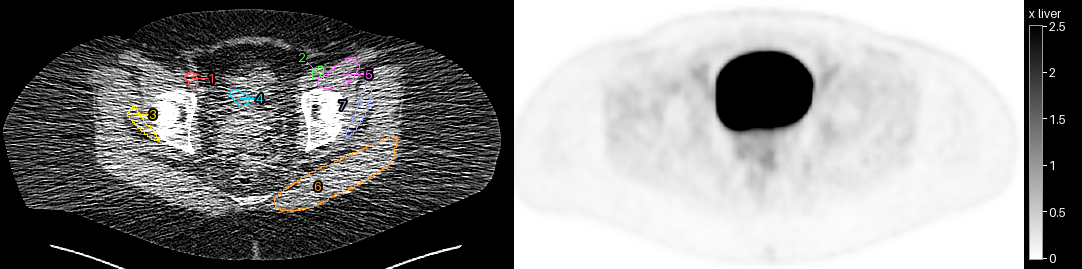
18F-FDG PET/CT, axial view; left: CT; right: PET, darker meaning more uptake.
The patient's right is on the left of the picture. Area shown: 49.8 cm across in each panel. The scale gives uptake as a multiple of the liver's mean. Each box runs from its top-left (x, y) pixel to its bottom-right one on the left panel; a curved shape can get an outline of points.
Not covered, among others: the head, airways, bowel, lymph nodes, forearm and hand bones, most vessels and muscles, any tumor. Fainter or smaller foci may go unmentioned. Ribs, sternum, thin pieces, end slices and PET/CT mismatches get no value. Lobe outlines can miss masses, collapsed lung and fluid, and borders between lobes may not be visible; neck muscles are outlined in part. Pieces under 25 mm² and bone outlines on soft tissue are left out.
Pelvis.
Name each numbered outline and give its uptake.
1: right external iliac or femoral vein
2: left external iliac or femoral artery
3: right gluteus minimus
4: urinary bladder
5: left iliopsoas, mean uptake 0.4 times the liver's
6: left gluteus maximus, mean uptake 0.2 times the liver's
7: left gluteus minimus
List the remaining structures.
Right external iliac or femoral artery: (175, 68) to (183, 76)
Left external iliac or femoral vein: (298, 72) to (311, 88)
Right gluteus maximus: outline (103, 135) (127, 151) (185, 172) (211, 186) (227, 200) (227, 210) (222, 214) (200, 213) (131, 184) (107, 170) (100, 159); mean uptake 0.2 times the liver's
Left gluteus medius: (355, 86) to (396, 145); mean uptake 0.3 times the liver's
Right gluteus medius: (95, 91) to (140, 150); mean uptake 0.4 times the liver's
Right iliopsoas: (141, 61) to (182, 88); mean uptake 0.4 times the liver's
Left ilium and acetabulum: (301, 89) to (345, 151); mean uptake 0.4 times the liver's
Right ilium and acetabulum: (154, 89) to (196, 153); mean uptake 0.4 times the liver's
Coccyx or lowest sacrum: (238, 197) to (267, 204)
Left femur: (318, 101) to (346, 123)
Right femur: (149, 100) to (179, 127); mean uptake 0.2 times the liver's
On PET there is increased uptake at (202, 51) to (298, 130), in or next to the urinary bladder (peak over 2.5 x liver, where the scale ends). The bladder's area of uptake on PET is larger than its outline on the CT.